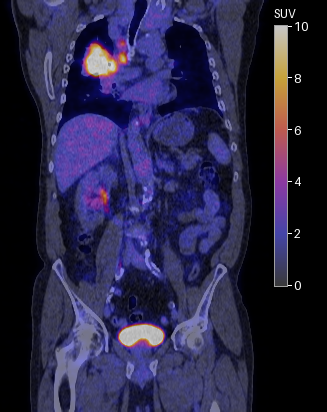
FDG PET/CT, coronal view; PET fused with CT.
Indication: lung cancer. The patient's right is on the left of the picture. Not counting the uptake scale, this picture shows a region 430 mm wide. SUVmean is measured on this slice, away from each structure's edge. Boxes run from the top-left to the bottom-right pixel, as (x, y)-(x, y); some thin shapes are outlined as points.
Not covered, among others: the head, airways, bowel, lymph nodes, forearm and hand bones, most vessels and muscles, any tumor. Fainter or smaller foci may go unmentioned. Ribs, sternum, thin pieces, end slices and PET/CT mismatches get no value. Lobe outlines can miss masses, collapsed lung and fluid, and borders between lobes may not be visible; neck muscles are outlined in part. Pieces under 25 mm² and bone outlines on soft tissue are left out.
The plane lies in the middle of the trunk.
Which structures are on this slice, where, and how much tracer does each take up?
The left adrenal gland is at (155, 152)-(172, 173). The right adrenal gland is at (109, 144)-(117, 156). Urinary bladder, (118, 324)-(163, 345), peak over SUV 10, where the scale ends. The right kidney is at (74, 163)-(116, 229), SUVmean about 1.8. The liver is at (54, 114)-(116, 190), SUVmean about 2.6. Left lower lobe, (159, 86)-(222, 115), SUVmean about 0.8. The right lower lobe is at (59, 79)-(130, 128), SUVmean about 0.9. Right middle lobe at (68, 73)-(98, 83). The left upper lobe is at (165, 22)-(211, 93), SUVmean about 0.7. The right upper lobe is at outline (101, 19) (105, 19) (106, 35) (111, 41) (112, 50) (98, 40) (98, 34) (96, 33) (95, 38) (83, 47) (84, 50) (79, 60) (79, 72) (70, 72) (70, 66) (75, 61) (76, 41) (82, 30) (88, 24), SUVmean about 0.6. Pancreas (181, 154)-(200, 169): SUVmean about 1.4. Spleen (207, 133)-(230, 164): SUVmean about 1.7. The stomach is at (152, 112)-(194, 145), SUVmean about 1.4. Left thyroid lobe: (140, 11)-(148, 29). The right thyroid lobe is at (123, 0)-(132, 23), SUVmean about 1.8. Left atrium (129, 79)-(163, 100): SUVmean about 2.3. Aorta, (127, 118)-(153, 201) and (137, 36)-(161, 53), SUVmean about 2.2. Left iliac artery: outline (146, 249) (151, 261) (158, 268) (161, 276) (154, 274) (146, 265) and (168, 302)-(173, 308). Right iliac artery at (115, 268)-(123, 280) and (106, 287)-(112, 302). The left common iliac vein is at (132, 255)-(145, 269). The left external iliac vein is at (171, 309)-(177, 319). Right common iliac vein at (122, 253)-(133, 265). Right iliac vein at (103, 305)-(110, 317). Inferior vena cava at (126, 240)-(133, 250). Portal and splenic vein at (176, 152)-(187, 158). Pulmonary artery, (107, 66)-(135, 81) and (146, 58)-(161, 68), SUVmean about 1.7. Left gluteus medius (220, 277)-(236, 330): SUVmean about 0.5. Right gluteus medius, (40, 273)-(60, 347), SUVmean about 0.6. Left gluteus minimus (210, 287)-(225, 336): SUVmean about 0.6. Right gluteus minimus, (56, 287)-(72, 340), SUVmean about 0.6. The left iliopsoas is at outline (166, 245) (177, 260) (181, 280) (185, 288) (198, 287) (209, 272) (213, 270) (209, 286) (202, 294) (194, 312) (185, 319) (178, 319) (178, 294) (164, 263) (164, 247) and (198, 343)-(215, 375), SUVmean about 0.7. Right iliopsoas, outline (115, 215) (119, 219) (120, 228) (116, 269) (103, 296) (100, 314) (95, 314) (87, 303) (82, 301) (82, 298) (71, 289) (66, 277) (75, 285) (79, 283) (94, 284) (96, 280) (96, 253) (98, 252) (99, 242) (109, 221), SUVmean about 0.8. Left ilium and acetabulum, outline (217, 264) (222, 264) (225, 271) (212, 290) (208, 308) (206, 309) (205, 329) (193, 330) (187, 342) (174, 349) (171, 344) (171, 335) (174, 328) (180, 322) (191, 318) (195, 314) (203, 294) (212, 282), SUVmean about 1.1. The left pubic bone is at (149, 360)-(157, 375). The right ilium and acetabulum are at outline (57, 258) (61, 262) (62, 272) (70, 289) (100, 318) (107, 333) (107, 351) (105, 351) (105, 343) (93, 332) (76, 332) (73, 330) (76, 316) (70, 296) (61, 279) (52, 269) (52, 264), SUVmean about 1.2. Right pubic bone at (126, 361)-(133, 377). The left clavicle is at (174, 0)-(178, 1). The left femur is at (186, 333)-(203, 349) and (210, 399)-(219, 411), SUVmean about 0.6. The right femur is at (54, 330)-(101, 411), SUVmean about 0.8. The right humerus is at (44, 0)-(64, 6), SUVmean about 0.9. Right scapula, (44, 52)-(53, 98), SUVmean about 0.8. Right ribs: (95, 15)-(101, 20) and (76, 24)-(84, 31) and (70, 41)-(73, 48) and (66, 54)-(70, 61) and (64, 66)-(68, 72) and (62, 79)-(67, 87) and (61, 94)-(65, 102) and (57, 112)-(61, 121) and (52, 135)-(55, 143) and (49, 161)-(52, 171) and (53, 193)-(55, 198). Left ribs: (174, 17)-(183, 21) and (193, 24)-(200, 31) and (205, 41)-(209, 50) and (209, 58)-(213, 66) and (212, 71)-(217, 80) and (215, 86)-(219, 95) and (218, 101)-(223, 111) and (225, 120)-(230, 130) and (231, 142)-(235, 151) and (234, 172)-(236, 181).
Increased uptake in or close to the right kidney lies at (98, 189)-(107, 205) and (105, 208)-(107, 211); brightest of these: peak SUV 7.2 in this picture.
Increased uptake in the chest, right of the midline, next to the right upper lobe and the pulmonary artery covers (82, 41)-(127, 78) (peak over SUV 10, where the scale ends). A focus of increased uptake lies in the chest, right of the midline, at (118, 39)-(125, 48); peak SUV 6.0 in this picture.